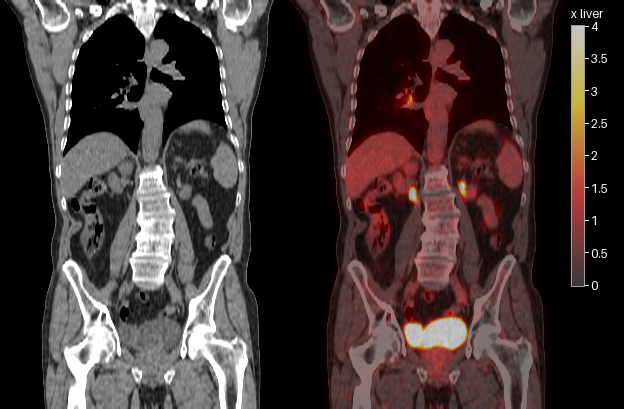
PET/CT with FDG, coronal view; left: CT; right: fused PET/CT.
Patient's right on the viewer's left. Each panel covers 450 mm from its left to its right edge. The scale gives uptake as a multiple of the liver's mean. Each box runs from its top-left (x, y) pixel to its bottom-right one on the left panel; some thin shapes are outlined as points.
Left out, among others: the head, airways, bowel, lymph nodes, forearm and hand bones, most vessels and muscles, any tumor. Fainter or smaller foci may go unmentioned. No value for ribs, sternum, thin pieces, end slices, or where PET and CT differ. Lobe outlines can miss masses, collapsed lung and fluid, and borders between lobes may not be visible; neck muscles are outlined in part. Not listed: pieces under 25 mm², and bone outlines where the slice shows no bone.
The plane lies in the middle of the trunk.
On this slice:
- Urinary bladder: (120, 322) to (180, 349); peak above 4 times the liver's mean, the top of the scale
- Left kidney: (179, 184) to (191, 199)
- Right kidney: (108, 172) to (122, 193) and (118, 162) to (132, 174)
- Liver: (60, 134) to (126, 196); here 1.0 times the whole liver's mean
- Left lower lobe: (163, 91) to (226, 143); mean uptake 0.3 times the liver's
- Right lower lobe: (64, 81) to (142, 152) and (130, 66) to (145, 99); mean uptake 0.4 times the liver's
- Right middle lobe: (79, 94) to (85, 96) and (90, 91) to (93, 93)
- Left upper lobe: (154, 16) to (219, 93); mean uptake 0.2 times the liver's
- Right upper lobe: (72, 16) to (143, 96); mean uptake 0.2 times the liver's
- Spleen: (211, 144) to (237, 186) and (179, 119) to (210, 133); mean uptake 0.8 times the liver's
- Left atrium: (143, 94) to (159, 105)
- Aorta: (141, 106) to (163, 161) and (151, 41) to (169, 61); mean uptake 0.7 times the liver's
- Left iliac vein: (165, 275) to (180, 302)
- Right iliac vein: (119, 281) to (128, 299)
- Pulmonary artery: (162, 66) to (180, 77)
- Left gluteus medius: (225, 269) to (245, 333); mean uptake 0.3 times the liver's
- Right gluteus medius: (49, 275) to (67, 349); mean uptake 0.3 times the liver's
- Left gluteus minimus: (214, 290) to (231, 336); mean uptake 0.3 times the liver's
- Right gluteus minimus: (67, 287) to (80, 339); mean uptake 0.4 times the liver's
- Left iliopsoas: outline (171, 197) (175, 197) (178, 203) (190, 240) (192, 253) (191, 283) (193, 286) (197, 287) (203, 275) (206, 272) (210, 272) (208, 286) (195, 299) (188, 299) (186, 284) (178, 271) (176, 261) (176, 209) (173, 208); mean uptake 0.3 times the liver's
- Right psoas: (110, 200) to (134, 280); mean uptake 0.3 times the liver's
- Right iliopsoas: (83, 275) to (111, 305); mean uptake 0.4 times the liver's
- Left ilium and acetabulum: outline (220, 256) (228, 256) (230, 261) (226, 274) (221, 278) (216, 290) (213, 303) (212, 317) (215, 330) (213, 333) (201, 333) (196, 339) (192, 339) (189, 343) (189, 349) (194, 353) (193, 358) (190, 355) (184, 355) (182, 358) (182, 340) (189, 317) (191, 300) (200, 297) (201, 293) (209, 286) (214, 265); mean uptake 0.3 times the liver's
- Left inferior pubic (ischiopubic) ramus: (164, 368) to (174, 383)
- Right ilium and acetabulum: outline (69, 259) (77, 265) (81, 275) (82, 286) (89, 293) (89, 296) (107, 309) (110, 321) (118, 337) (120, 355) (118, 355) (116, 347) (113, 346) (107, 336) (89, 336) (88, 333) (84, 333) (85, 322) (75, 290) (63, 271) (63, 265); mean uptake 0.3 times the liver's
- Right inferior pubic (ischiopubic) ramus: (132, 368) to (141, 380)
- Left clavicle: (196, 0) to (206, 8)
- Right clavicle: (90, 6) to (101, 15)
- Left femur: (188, 331) to (246, 408); mean uptake 0.1 times the liver's
- Right femur: (64, 331) to (114, 408); mean uptake 0.2 times the liver's
- Left humerus: (222, 0) to (251, 27); mean uptake 0.1 times the liver's
- Right humerus: (35, 0) to (69, 30); mean uptake 0.1 times the liver's
- Left scapula: (227, 25) to (236, 30) and (212, 0) to (218, 8)
- Right scapula: (76, 9) to (81, 15)
- Vertebrae (parts of 8 levels): (132, 0) to (153, 15) and (136, 16) to (154, 30) and (142, 31) to (150, 36) and (137, 172) to (164, 193) and (138, 194) to (172, 214) and (137, 219) to (173, 236) and (133, 237) to (171, 258) and (130, 259) to (167, 283); mean uptake 0.6 times the liver's
- Right ribs: (106, 3) to (124, 18) and (83, 31) to (91, 40) and (72, 50) to (78, 58) and (69, 66) to (73, 77) and (67, 84) to (71, 93) and (66, 100) to (71, 108) and (64, 119) to (69, 130) and (61, 137) to (66, 149) and (56, 165) to (60, 177) and (62, 197) to (65, 208)
- Left ribs: (176, 9) to (189, 21) and (202, 31) to (210, 36) and (217, 50) to (221, 58) and (220, 69) to (224, 77) and (220, 84) to (225, 96) and (222, 100) to (227, 111) and (225, 116) to (231, 127) and (231, 134) to (238, 146) and (239, 162) to (242, 171) and (236, 194) to (240, 205)
Increased uptake in or close to the left kidney lies at (173, 181) to (180, 196); peak above 4 times the liver's mean, the top of the scale. Increased uptake in or close to the right kidney lies at (124, 187) to (131, 202); peak above 4 times the liver's mean, the top of the scale.
Focal uptake in the chest, right of the midline, next to the right lower lobe, at (119, 94) to (129, 105): peak uptake 2.2 times the liver's mean.